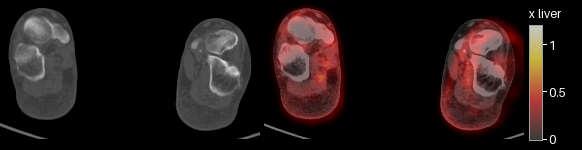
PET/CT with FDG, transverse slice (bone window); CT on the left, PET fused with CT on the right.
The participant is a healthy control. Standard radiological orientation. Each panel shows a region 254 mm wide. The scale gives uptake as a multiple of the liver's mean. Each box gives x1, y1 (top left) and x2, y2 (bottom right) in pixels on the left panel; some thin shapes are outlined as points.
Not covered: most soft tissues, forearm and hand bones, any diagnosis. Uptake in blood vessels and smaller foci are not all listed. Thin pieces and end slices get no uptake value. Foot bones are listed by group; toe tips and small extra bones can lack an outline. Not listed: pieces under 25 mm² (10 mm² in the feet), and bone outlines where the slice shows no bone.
Ankle or foot level.
Anatomy and uptake:
- Left tarsal bones: x1=192 y1=29 x2=239 y2=96; mean uptake 0.2 times the liver's
- Right tarsal bones: x1=15 y1=17 x2=68 y2=81; mean uptake 0.1 times the liver's